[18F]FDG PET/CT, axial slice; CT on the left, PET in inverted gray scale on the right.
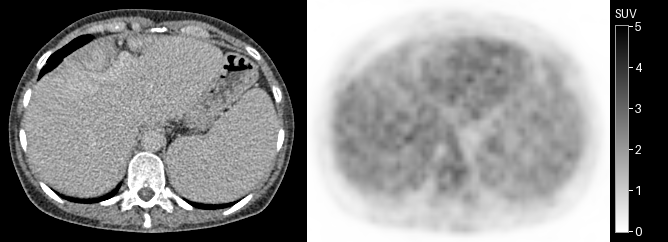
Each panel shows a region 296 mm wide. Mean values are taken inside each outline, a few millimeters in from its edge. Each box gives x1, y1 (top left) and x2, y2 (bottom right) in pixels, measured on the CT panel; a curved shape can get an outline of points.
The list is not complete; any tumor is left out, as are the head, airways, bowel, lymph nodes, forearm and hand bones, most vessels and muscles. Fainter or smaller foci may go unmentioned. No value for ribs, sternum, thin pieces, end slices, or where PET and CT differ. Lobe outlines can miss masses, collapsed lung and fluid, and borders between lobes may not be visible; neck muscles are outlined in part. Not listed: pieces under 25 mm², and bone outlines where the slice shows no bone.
Lower chest and upper abdomen.
| Structure | Location | Uptake |
|---|---|---|
| liver | x1=25 y1=36 x2=223 y2=195 | SUVmean 2.1 |
| left lower lobe | x1=187 y1=201 x2=231 y2=208 | - |
| right lower lobe | x1=39 y1=50 x2=68 y2=75 and x1=67 y1=187 x2=118 y2=202 | - |
| right middle lobe | x1=61 y1=35 x2=91 y2=52 | - |
| spleen | x1=169 y1=89 x2=275 y2=202 | SUVmean 1.9 |
| stomach | x1=186 y1=55 x2=255 y2=128 | SUVmean 1.7 |
| aorta | x1=141 y1=130 x2=165 y2=151 | SUVmean 1.8 |
| left deep back muscles | x1=152 y1=209 x2=197 y2=226 | SUVmean 0.8 |
| right deep back muscles | x1=93 y1=207 x2=141 y2=225 | SUVmean 0.9 |
| vertebrae (parts of two levels) | x1=122 y1=153 x2=172 y2=211 and x1=144 y1=213 x2=149 y2=226 | SUVmean 2.3 |
| right ribs | x1=36 y1=52 x2=49 y2=69 and x1=24 y1=90 x2=29 y2=106 and x1=19 y1=130 x2=26 y2=151 and x1=41 y1=184 x2=61 y2=202 and x1=101 y1=191 x2=126 y2=205 | - |
| left ribs | x1=247 y1=47 x2=258 y2=58 and x1=273 y1=89 x2=280 y2=101 and x1=278 y1=130 x2=283 y2=149 and x1=166 y1=188 x2=191 y2=208 and x1=224 y1=196 x2=249 y2=214 | - |